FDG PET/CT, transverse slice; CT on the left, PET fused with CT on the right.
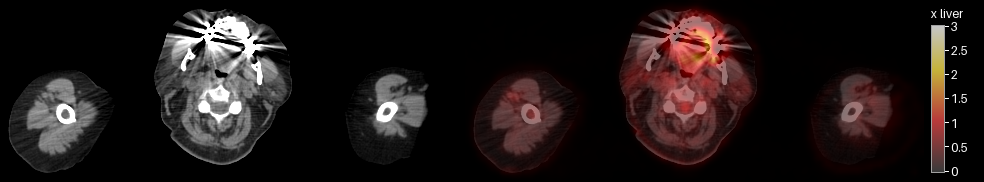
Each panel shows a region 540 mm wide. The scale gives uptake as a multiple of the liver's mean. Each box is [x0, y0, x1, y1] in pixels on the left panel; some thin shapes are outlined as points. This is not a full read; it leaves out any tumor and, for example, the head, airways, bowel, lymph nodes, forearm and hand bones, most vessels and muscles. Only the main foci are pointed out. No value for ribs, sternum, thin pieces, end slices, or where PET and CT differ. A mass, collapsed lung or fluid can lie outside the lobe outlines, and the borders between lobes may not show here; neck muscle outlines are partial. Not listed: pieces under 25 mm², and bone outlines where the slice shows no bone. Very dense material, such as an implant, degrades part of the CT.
Level of the upper cervical spine.
Anatomy and uptake:
- Left humerus: [377, 101, 398, 121]; about 0.3 x liver
- Right humerus: [56, 103, 74, 123]; about 0.5 x liver
- Cervical vertebrae (parts of two levels): [202, 86, 228, 100] and [199, 102, 209, 112] and [230, 103, 240, 112] and [212, 114, 227, 122]
There is a focus of increased uptake at the level of the upper neck, over 4 cm in front of the spine (up to 2.0 x liver), at [228, 30, 246, 54]. There is a focus of increased uptake at the level of the upper neck, left of the midline, in front of the spine (up to 1.7 x liver), at [226, 53, 238, 62].